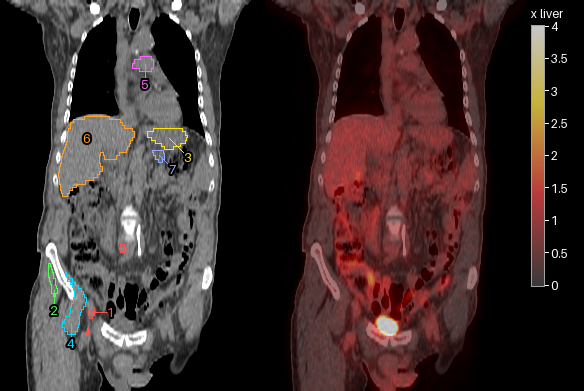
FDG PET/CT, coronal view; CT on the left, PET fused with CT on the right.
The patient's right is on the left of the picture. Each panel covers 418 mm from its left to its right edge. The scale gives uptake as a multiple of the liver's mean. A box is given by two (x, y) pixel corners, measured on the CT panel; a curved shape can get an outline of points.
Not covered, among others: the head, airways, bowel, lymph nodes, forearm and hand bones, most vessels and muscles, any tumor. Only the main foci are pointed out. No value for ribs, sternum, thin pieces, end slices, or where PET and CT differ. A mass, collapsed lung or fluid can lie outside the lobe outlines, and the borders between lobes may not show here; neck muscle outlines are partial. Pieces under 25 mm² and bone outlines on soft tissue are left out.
The plane lies in the middle of the trunk.
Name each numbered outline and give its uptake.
1: right iliac or femoral vein
2: right gluteus minimus
3: stomach, mean uptake 0.8 times the liver's
4: right iliopsoas, mean uptake 0.4 times the liver's
5: pulmonary artery, mean uptake 0.7 times the liver's
6: liver, here 1.0 times the whole liver's mean
7: pancreas
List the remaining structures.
Urinary bladder: (111, 322)-(132, 334); peak above 4 times the liver's mean, the top of the scale
Left lower lobe: (196, 128)-(203, 134)
Right lower lobe: (79, 109)-(117, 115) and (70, 116)-(74, 118)
Right middle lobe: (70, 78)-(116, 115); mean uptake 0.2 times the liver's
Left upper lobe: (152, 16)-(201, 127); mean uptake 0.2 times the liver's
Right upper lobe: (75, 16)-(116, 77); mean uptake 0.2 times the liver's
Spleen: (194, 153)-(209, 190); mean uptake 0.8 times the liver's
Myocardium: outline (162, 91) (173, 91) (179, 100) (181, 115) (174, 124) (154, 124) (153, 121) (150, 121) (149, 116) (150, 119) (171, 119) (174, 115) (172, 100) (168, 96) (163, 96)
Left atrium: (139, 91)-(158, 115); mean uptake 0.6 times the liver's
Right atrium: (116, 88)-(134, 112); mean uptake 0.6 times the liver's
Left ventricle: (150, 94)-(173, 118); mean uptake 0.7 times the liver's
Aorta: (130, 153)-(146, 202) and (130, 34)-(151, 52) and (130, 72)-(134, 77); mean uptake 0.8 times the liver's
Left external iliac or femoral artery: (166, 316)-(173, 340)
Left common iliac artery: (137, 235)-(143, 255)
Right iliac artery: (120, 250)-(132, 262)
Right external iliac or femoral artery: (87, 300)-(92, 306)
Left femoral vein: (161, 322)-(166, 337)
Left iliac vein: (128, 244)-(133, 249)
Inferior vena cava: (117, 153)-(123, 202) and (121, 113)-(137, 127); mean uptake 0.8 times the liver's
Portal and splenic vein: (108, 160)-(113, 162)
Left iliopsoas: (179, 282)-(199, 324); mean uptake 0.2 times the liver's
Left pubic bone: (125, 332)-(146, 346); mean uptake 0.7 times the liver's
Left ilium: (202, 269)-(212, 287)
Right ilium: outline (48, 244) (53, 244) (55, 247) (58, 265) (73, 291) (72, 299) (68, 296) (63, 285) (59, 284) (53, 263) (49, 256) (46, 255) (45, 250); mean uptake 0.6 times the liver's
Right pubic bone: (101, 325)-(123, 346); mean uptake 1.0 times the liver's
Left clavicle: (172, 0)-(180, 8)
Right clavicle: (90, 3)-(98, 15)
Vertebrae (parts of two levels): (124, 210)-(132, 215) and (122, 219)-(135, 234)
Right ribs: (94, 13)-(102, 27) and (81, 34)-(86, 40) and (73, 56)-(76, 62) and (70, 69)-(74, 77) and (68, 81)-(72, 90) and (67, 97)-(70, 105) and (65, 109)-(69, 121) and (61, 131)-(65, 143) and (56, 153)-(59, 162) and (54, 175)-(57, 184)
Left ribs: (169, 13)-(177, 24) and (186, 31)-(190, 40) and (195, 50)-(199, 62) and (197, 69)-(200, 77) and (198, 81)-(201, 90) and (198, 97)-(202, 108) and (201, 113)-(206, 124) and (205, 135)-(211, 146) and (210, 156)-(212, 165) and (210, 181)-(213, 190)
There is increased uptake outside the named organs at (103, 272)-(107, 284) (peak uptake 2.3 times the liver's mean).